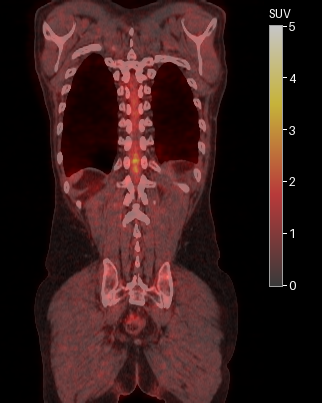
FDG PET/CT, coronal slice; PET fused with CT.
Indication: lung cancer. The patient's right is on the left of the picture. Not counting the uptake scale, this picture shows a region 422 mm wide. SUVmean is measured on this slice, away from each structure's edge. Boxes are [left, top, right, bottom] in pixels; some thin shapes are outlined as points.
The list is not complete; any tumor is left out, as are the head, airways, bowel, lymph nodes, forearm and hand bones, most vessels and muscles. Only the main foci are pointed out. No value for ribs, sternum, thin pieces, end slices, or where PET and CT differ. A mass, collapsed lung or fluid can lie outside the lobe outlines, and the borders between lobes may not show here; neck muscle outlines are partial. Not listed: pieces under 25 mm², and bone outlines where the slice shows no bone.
The plane lies in the back part of the trunk.
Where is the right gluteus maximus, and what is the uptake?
At [49, 266, 122, 402]; SUVmean about 0.7.
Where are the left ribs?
At [153, 54, 189, 68] and [147, 69, 155, 78] and [188, 79, 196, 89] and [144, 84, 149, 93] and [194, 99, 201, 108] and [143, 101, 149, 110] and [144, 118, 151, 125] and [199, 120, 204, 130] and [147, 137, 152, 145] and [199, 142, 203, 153] and [148, 161, 159, 171] and [194, 171, 199, 181] and [180, 184, 188, 192].
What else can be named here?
Left lower lobe: [151, 62, 198, 160]; SUVmean about 0.5
Right scapula: outline 44,22 48,24 56,36 67,34 75,22 72,33 64,41 59,52 56,70 54,67 59,51 57,45 44,35; SUVmean about 1.0
Left scapula: outline 181,19 183,19 182,23 184,24 186,31 189,32 192,36 199,36 200,34 202,34 211,19 215,19 212,31 209,35 205,36 202,39 201,44 199,45 199,55 201,58 200,74 197,47 191,37 186,35 181,23; SUVmean about 0.9
Left gluteus maximus: [147, 268, 218, 402]; SUVmean about 0.6
Right gluteus medius: [97, 264, 100, 275]
Right deep back muscles: [89, 206, 133, 280] and [106, 26, 127, 59]; SUVmean about 0.7
Left deep back muscles: [141, 193, 185, 282] and [134, 28, 154, 57]; SUVmean about 0.7
Left ilium: [157, 262, 172, 306]; SUVmean about 1.2
Sacrum: [109, 276, 162, 306]; SUVmean about 1.0
Right lower lobe: [61, 54, 117, 175]; SUVmean about 0.4
Vertebrae (parts of 15 levels): [129, 28, 132, 35] and [130, 39, 132, 46] and [127, 49, 135, 59] and [113, 58, 152, 72] and [122, 71, 128, 81] and [136, 71, 145, 81] and [125, 88, 128, 98] and [139, 88, 141, 96] and [126, 105, 130, 113] and [139, 105, 141, 113] and [126, 120, 131, 134] and [139, 120, 143, 132] and [124, 137, 130, 151] and [139, 137, 145, 149] and [123, 157, 128, 168] and [141, 157, 146, 168] and outline 126,176 128,176 129,181 133,187 132,196 129,201 131,191 126,186 117,185 121,184 and outline 141,176 144,176 148,182 154,182 154,186 143,187 141,200 141,195 137,190 137,187 141,183 and [123, 193, 128, 205] and [143, 193, 147, 203] and [125, 204, 145, 222] and [122, 217, 124, 226] and [147, 217, 149, 224] and [133, 225, 140, 237] and [134, 242, 138, 250] and [134, 257, 138, 265]; SUVmean about 1.1
Right ilium: [101, 259, 117, 305]; SUVmean about 1.1
Liver: [71, 171, 82, 183]
Right ribs: outline 89,45 99,45 100,50 85,51 84,53 80,53 71,59 73,52 77,51 78,49 82,49 83,47 88,47 and [104, 58, 113, 66] and [65, 69, 74, 78] and [113, 71, 119, 80] and [61, 86, 69, 95] and [117, 86, 123, 95] and [119, 101, 124, 111] and [59, 103, 64, 111] and [119, 118, 124, 126] and [57, 124, 61, 134] and [119, 137, 123, 145] and [57, 152, 61, 164] and [114, 159, 121, 170] and [63, 182, 68, 192] and [75, 201, 79, 207]